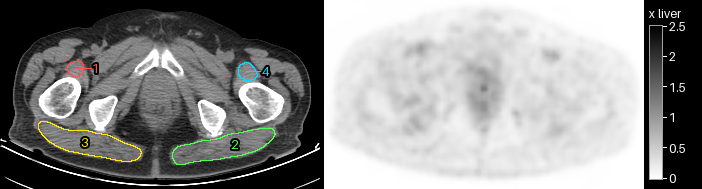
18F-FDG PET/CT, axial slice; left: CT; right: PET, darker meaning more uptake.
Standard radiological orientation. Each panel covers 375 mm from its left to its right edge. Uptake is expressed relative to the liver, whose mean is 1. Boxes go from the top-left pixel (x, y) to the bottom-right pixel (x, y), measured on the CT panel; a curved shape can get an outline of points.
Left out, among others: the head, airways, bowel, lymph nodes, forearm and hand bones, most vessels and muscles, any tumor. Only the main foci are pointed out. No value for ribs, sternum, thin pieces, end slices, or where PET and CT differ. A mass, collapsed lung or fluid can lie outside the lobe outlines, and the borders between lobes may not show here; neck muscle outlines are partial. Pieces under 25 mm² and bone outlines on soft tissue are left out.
Pelvis.
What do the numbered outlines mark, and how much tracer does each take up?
1: right iliopsoas muscle, about 0.4 x liver
2: left gluteus maximus, about 0.3 x liver
3: right gluteus maximus, about 0.3 x liver
4: left iliopsoas muscle, about 0.3 x liver
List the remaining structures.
Left ischium: (198, 100) to (225, 136); about 0.4 x liver
Left pubis: (161, 49) to (183, 80); about 0.6 x liver
Right ischium: (89, 95) to (116, 131); about 0.5 x liver
Right pubis: (134, 49) to (158, 75); about 0.6 x liver
Left femur: (239, 82) to (283, 122); about 0.3 x liver
Right femur: (38, 77) to (80, 118); about 0.3 x liver